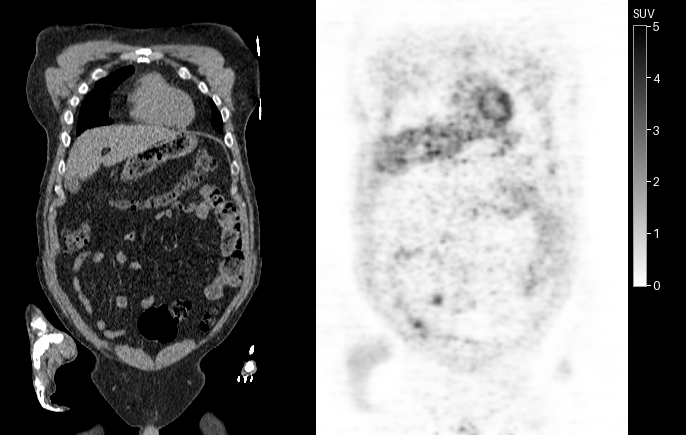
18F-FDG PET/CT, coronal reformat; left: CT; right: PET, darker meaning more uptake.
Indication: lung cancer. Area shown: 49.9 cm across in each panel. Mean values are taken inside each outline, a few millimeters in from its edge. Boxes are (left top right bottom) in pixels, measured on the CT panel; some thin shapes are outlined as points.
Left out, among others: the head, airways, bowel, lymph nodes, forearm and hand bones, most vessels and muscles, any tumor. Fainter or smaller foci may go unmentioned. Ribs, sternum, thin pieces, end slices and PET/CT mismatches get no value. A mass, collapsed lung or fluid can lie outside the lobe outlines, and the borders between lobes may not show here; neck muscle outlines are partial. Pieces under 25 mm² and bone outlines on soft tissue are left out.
The plane lies in the front part of the trunk.
The gallbladder is at (68 178 79 192), SUVmean 0.4. Liver (63 126 177 186): SUVmean 2.0. Right middle lobe (77 81 121 134): SUVmean 0.3. Left upper lobe at (210 99 221 130). The right upper lobe is at (96 66 133 87). Stomach (121 131 196 179): SUVmean 0.9. Myocardium, (164 90 195 126), SUVmean 2.4. The left ventricle is at (172 99 190 123), SUVmean 2.1. Right ventricle, (130 73 173 126), SUVmean 1.4. The sternum is at (135 49 150 63). Right ribs: (92 69 102 80) and (79 84 86 93) and (70 97 78 106) and (65 111 71 123) and (62 131 69 145) and (59 159 64 171). The left ribs are at (182 67 189 76) and (199 82 207 93) and (213 96 219 104) and (221 109 228 121) and (225 133 231 145) and (232 161 237 170).